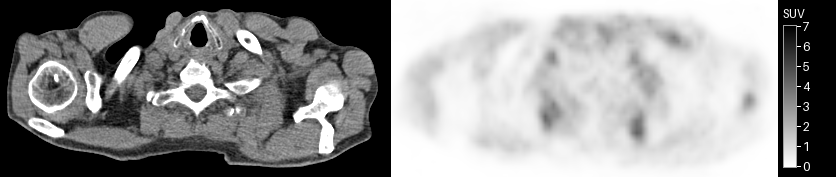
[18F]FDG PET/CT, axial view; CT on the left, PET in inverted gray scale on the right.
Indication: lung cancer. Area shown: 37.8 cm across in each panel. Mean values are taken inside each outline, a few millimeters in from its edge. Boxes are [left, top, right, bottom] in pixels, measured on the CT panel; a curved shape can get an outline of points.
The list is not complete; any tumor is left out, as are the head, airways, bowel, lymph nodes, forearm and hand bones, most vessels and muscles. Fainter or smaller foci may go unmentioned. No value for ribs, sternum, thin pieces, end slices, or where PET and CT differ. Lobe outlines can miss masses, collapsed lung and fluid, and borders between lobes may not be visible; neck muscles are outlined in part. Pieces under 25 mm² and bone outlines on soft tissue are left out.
The slice passes through the thoracic inlet.
| Structure | Location | Uptake |
|---|---|---|
| left deep back muscles | [204, 109, 231, 136] | SUVmean 1.0 |
| right deep back muscles | [161, 105, 189, 135] | SUVmean 1.5 |
| left clavicle | [236, 29, 261, 54] | SUVmean 1.3 |
| right clavicle | [114, 47, 139, 84] | SUVmean 0.6 |
| left humerus | [321, 79, 343, 92] | - |
| right humerus | [29, 60, 77, 112] | SUVmean 0.7 |
| left scapula | [294, 87, 344, 152] | SUVmean 0.4 |
| right scapula | [81, 73, 101, 114] and [29, 118, 63, 136] | SUVmean 0.7 |
| vertebrae (parts of three levels) | [180, 60, 209, 84] and outline 209,80 215,88 231,92 234,99 213,99 197,113 177,99 162,105 153,104 158,92 183,85 186,86 182,88 183,93 190,102 202,102 207,94 204,83 and [227, 109, 232, 114] | SUVmean 1.0 |
| right rib | [147, 92, 152, 99] | - |
| left rib | [226, 80, 259, 93] | - |
There is a focus of increased uptake in the lower neck, left of the midline (peak SUV 4.2 in this picture), at [239, 112, 252, 139]. There is a focus of increased uptake in the lower neck, right of the midline, next to the right deep back muscles and the spine (peak SUV 4.1 in this picture), at [150, 105, 170, 128]. A focus of increased uptake lies in the lower neck, left of the midline, at [275, 33, 289, 44]; peak SUV 3.6 in this picture. Focal uptake in the lower neck, right of the midline, at [156, 52, 164, 63]: peak SUV 3.3 in this picture. There is a focus of increased uptake at the level of the lower neck, 16 cm left of the midline (peak SUV 3.0 in this picture), at [355, 96, 360, 104]. A focus of increased uptake lies in the lower neck, left of the midline, at [240, 55, 247, 64]; peak SUV 2.9 in this picture.